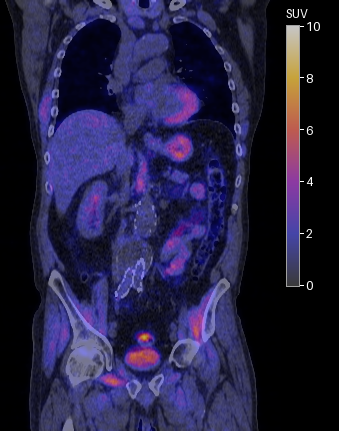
PET/CT with FDG, coronal reformat; PET fused with CT.
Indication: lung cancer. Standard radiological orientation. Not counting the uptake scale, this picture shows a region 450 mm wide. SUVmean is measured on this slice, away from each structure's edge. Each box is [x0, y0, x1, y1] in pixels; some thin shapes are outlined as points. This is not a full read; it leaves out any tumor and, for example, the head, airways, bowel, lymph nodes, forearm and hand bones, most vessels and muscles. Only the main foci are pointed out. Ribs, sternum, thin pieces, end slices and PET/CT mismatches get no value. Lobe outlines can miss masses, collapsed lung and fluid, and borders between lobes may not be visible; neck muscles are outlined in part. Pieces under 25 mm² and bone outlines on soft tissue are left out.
The plane lies in the middle of the trunk.
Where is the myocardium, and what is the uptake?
Outline 176,86 185,86 191,90 198,99 198,108 187,121 179,125 166,125 163,120 179,116 189,106 187,96 172,91; SUVmean 3.6, above the liver.
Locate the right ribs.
At [100, 15, 114, 21] and [75, 22, 84, 29] and [63, 36, 70, 44] and [57, 51, 64, 57] and [54, 69, 60, 76] and [52, 90, 58, 96] and [51, 107, 56, 115] and [48, 126, 53, 136] and [45, 152, 48, 164] and [45, 182, 51, 192].
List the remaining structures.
Stomach: [151, 135, 192, 160]; SUVmean 3.6; within 1 cm of its outline or inside it: peak SUV 6.0 in this picture
Right atrium: [123, 103, 143, 117]; SUVmean 1.3, below the liver
Left ribs: [173, 17, 187, 21] and [203, 30, 210, 36] and [214, 47, 223, 53] and [224, 62, 229, 70] and [228, 81, 234, 89] and [232, 103, 238, 111] and [235, 124, 240, 134] and [236, 142, 241, 155] and [235, 174, 240, 186] and [233, 204, 236, 213]
Right humerus: [45, 0, 50, 3]
Left ventricle: [163, 92, 188, 119]; SUVmean 2.0, similar to the liver
Left pubic bone: [148, 375, 163, 394]; SUVmean 1.1
Right iliac artery: [110, 322, 116, 327]
Right femur: [65, 347, 103, 387] and [62, 416, 72, 430]; SUVmean 0.8
Pulmonary artery: [134, 60, 163, 80]; SUVmean 1.1, below the liver
Right clavicle: [93, 0, 110, 8]; SUVmean 0.7
Right upper lobe: [59, 21, 119, 87]; SUVmean 0.5, well below the liver
Right thyroid lobe: [127, 4, 145, 16]; SUVmean 2.0, similar to the liver
Left external iliac or femoral vein: [169, 330, 176, 340]
Left upper lobe: [170, 22, 234, 119]; SUVmean 0.6, well below the liver
Aorta: [120, 191, 155, 280] and [132, 36, 166, 63]; SUVmean 1.2, below the liver
Left gluteus minimus: [216, 298, 227, 342]; SUVmean 1.2
Left common iliac artery: [132, 279, 141, 291]; SUVmean 1.3, below the liver
Inferior vena cava: [116, 146, 130, 213] and [112, 216, 124, 280] and [123, 114, 144, 136]; SUVmean 1.1, below the liver
Pancreas: [169, 171, 187, 183]; SUVmean 2.0, similar to the liver
Right common iliac artery: [115, 279, 131, 301]; SUVmean 1.7, similar to the liver
Right ilium and acetabulum: outline 52,270 56,270 60,275 70,301 81,316 106,339 111,349 112,363 110,370 107,370 105,360 98,353 88,349 73,351 71,348 73,344 73,328 68,318 67,309 48,282; SUVmean 1.0
Portal and splenic vein: [163, 171, 168, 175]
Left clavicle: [170, 0, 184, 10]; SUVmean 0.6
Liver: [49, 111, 124, 215] and [128, 150, 132, 166]; SUVmean 1.9
Left ilium: outline 222,277 226,277 229,286 219,296 215,304 213,311 214,329 207,337 207,340 203,342 201,328 206,305 210,301 219,279; SUVmean 1.3
Left thyroid lobe: [146, 2, 161, 18]; SUVmean 1.6, below the liver
Right pubic bone: [126, 380, 139, 398]; SUVmean 1.5
Right gluteus medius: [43, 290, 58, 359]; SUVmean 1.8
Right gluteus minimus: [56, 300, 69, 357]; SUVmean 2.4
Left lower lobe: outline 199,112 201,112 205,116 209,116 210,118 226,118 227,120 234,120 234,123 232,124 232,128 234,129 234,136 232,131 224,123 222,123 221,121 217,121 216,119 210,119 209,117 202,117 201,119 199,117 198,119 191,119 195,114 198,114
Left atrium: [134, 81, 170, 117]; SUVmean 1.5, below the liver
Left ilium, acetabulum and superior pubic ramus: [169, 337, 200, 366]; SUVmean 0.9
Right adrenal gland: [113, 174, 115, 179]
Right middle lobe: [59, 81, 114, 104]; SUVmean 0.6, well below the liver
Right iliac vein: [108, 328, 115, 336]
Right iliopsoas: [67, 281, 107, 333] and [73, 388, 83, 400]; SUVmean 2.0
Urinary bladder: [124, 349, 159, 370]; peak SUV 6.6 in this picture
Right kidney: [76, 180, 107, 237]; SUVmean 2.0, similar to the liver
Right lower lobe: [55, 96, 116, 128]; SUVmean 0.5, well below the liver
Left gluteus medius: [224, 317, 232, 333]
Left iliopsoas: [177, 287, 213, 336] and [200, 356, 218, 389]; SUVmean 1.7 away from the focus
Left iliac artery: [170, 322, 176, 331]
Increased uptake in or close to the right kidney lies at [93, 197, 97, 201]; peak SUV 4.8 in this picture.
Focal uptake at the edge of the left iliopsoas, at [192, 315, 201, 338]: peak SUV 5.8 in this picture. Focal uptake in the chest, right of the midline, at [40, 97, 49, 110]: peak SUV 3.3 in this picture.
There is increased uptake outside the named organs at [104, 375, 119, 385], [138, 180, 141, 186] and [168, 242, 171, 244] (brightest of these: peak SUV 6.4 in this picture). Uptake is also increased at [137, 334, 150, 340] and [175, 230, 179, 233] (brightest of these: peak SUV 8.2 in this picture).